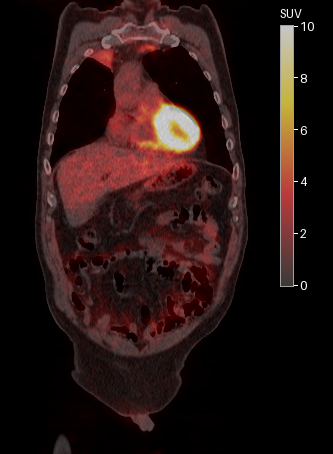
PET/CT with FDG, coronal reformat; fused image.
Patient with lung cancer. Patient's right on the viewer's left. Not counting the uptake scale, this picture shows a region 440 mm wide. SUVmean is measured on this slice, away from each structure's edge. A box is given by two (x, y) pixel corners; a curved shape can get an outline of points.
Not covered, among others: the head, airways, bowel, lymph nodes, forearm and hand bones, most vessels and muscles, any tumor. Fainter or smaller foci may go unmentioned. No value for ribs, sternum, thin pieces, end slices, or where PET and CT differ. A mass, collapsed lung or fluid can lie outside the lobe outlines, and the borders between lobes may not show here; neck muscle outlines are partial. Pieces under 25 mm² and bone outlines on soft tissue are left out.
The plane lies in the front part of the trunk.
On this slice:
- Liver: (56, 143)-(180, 226); SUVmean about 2.3
- Right lower lobe: (50, 116)-(103, 166); SUVmean about 0.3
- Right middle lobe: (59, 73)-(114, 125); SUVmean about 0.3
- Left upper lobe: outline (175, 47) (180, 47) (186, 51) (209, 84) (212, 98) (220, 116) (224, 145) (231, 170) (217, 162) (208, 160) (205, 137) (200, 126) (188, 113) (178, 108) (174, 101) (170, 100) (161, 91) (159, 84) (150, 76) (148, 69) (144, 67) (144, 58) (147, 54) (155, 53) (156, 51) (165, 53); SUVmean about 0.4
- Right upper lobe: (76, 58)-(113, 102); SUVmean about 0.4
- Stomach: (142, 161)-(194, 190); SUVmean about 1.9
- Myocardium: (156, 109)-(201, 153); over SUV 10, where the scale ends
- Right atrium: (107, 105)-(127, 140); SUVmean about 2.6
- Left ventricle: (166, 116)-(196, 149); SUVmean about 8.8
- Right ventricle: (123, 99)-(173, 153); SUVmean about 3.6
- Aorta: (114, 64)-(139, 108); SUVmean about 1.9
- Pulmonary artery: (142, 83)-(162, 100); SUVmean about 2.1
- Sternum: (117, 23)-(163, 42)
- Right ribs: (102, 36)-(110, 48) and (84, 49)-(92, 55) and (71, 66)-(78, 72) and (60, 84)-(66, 95) and (52, 111)-(58, 121) and (48, 133)-(53, 143) and (44, 159)-(49, 173) and (48, 193)-(52, 205)
- Left ribs: (172, 36)-(178, 46) and (189, 53)-(196, 59) and (203, 71)-(209, 80) and (213, 92)-(218, 104) and (222, 116)-(226, 128) and (226, 139)-(232, 149) and (232, 163)-(237, 179) and (234, 197)-(235, 205)
There is a focus of increased uptake in the chest, near the midline, next to the left upper lobe (peak SUV 5.0 in this picture), at (141, 45)-(154, 50). There is a focus of increased uptake in the chest, right of the midline, next to the right upper lobe (peak SUV 4.5 in this picture), at (97, 51)-(111, 65).